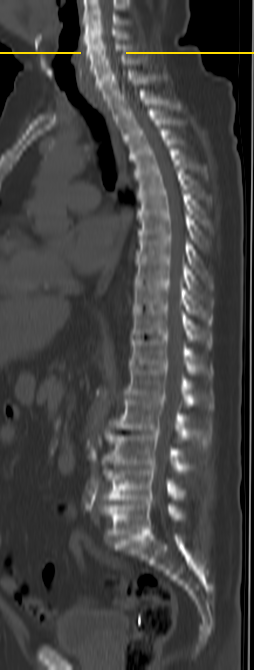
Sagittal CT along the spine; the yellow line, broken over the vertebra, marks the level of the next picture.
The line crosses the C5 vertebral body.
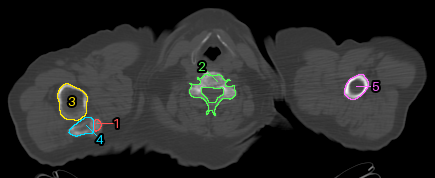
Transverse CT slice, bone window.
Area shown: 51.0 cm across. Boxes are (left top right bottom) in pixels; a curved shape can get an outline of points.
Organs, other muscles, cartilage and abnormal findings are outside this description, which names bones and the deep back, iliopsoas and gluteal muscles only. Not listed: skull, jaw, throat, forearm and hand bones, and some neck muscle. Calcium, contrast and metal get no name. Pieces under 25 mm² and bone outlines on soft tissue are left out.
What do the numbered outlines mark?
1: right clavicle
2: C5 vertebra
3: right humerus
4: right scapula
5: left humerus
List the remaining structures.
Part of C4: (209 72 216 74)